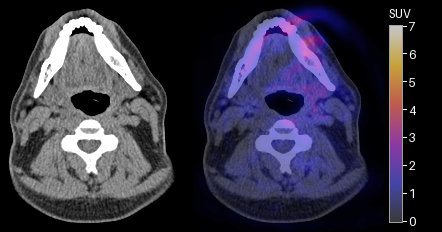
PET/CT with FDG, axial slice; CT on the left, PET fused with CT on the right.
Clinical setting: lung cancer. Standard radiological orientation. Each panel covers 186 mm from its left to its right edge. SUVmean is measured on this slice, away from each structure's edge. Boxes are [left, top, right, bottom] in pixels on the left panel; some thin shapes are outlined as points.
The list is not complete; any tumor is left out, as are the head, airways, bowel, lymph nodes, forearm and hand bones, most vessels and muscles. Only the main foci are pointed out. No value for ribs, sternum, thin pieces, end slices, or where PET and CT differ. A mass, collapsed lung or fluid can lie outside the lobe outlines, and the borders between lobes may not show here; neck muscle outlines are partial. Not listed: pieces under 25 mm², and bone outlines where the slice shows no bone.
Level of the middle cervical spine.
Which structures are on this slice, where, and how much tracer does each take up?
| Structure | Location | Uptake |
|---|---|---|
| cervical vertebrae (parts of two levels) | [80, 120, 99, 128] and outline 77,129 86,135 94,135 102,129 104,135 116,138 116,146 101,152 94,161 96,172 87,171 86,160 80,154 64,149 64,137 74,135 | SUVmean 1.3 |
Focal uptake at the level of the middle of the neck, over 4 cm in front of the spine, at [106, 36, 126, 57]: peak SUV 3.4 in this picture. A focus of increased uptake lies at the level of the middle of the neck, over 4 cm in front of the spine, near the midline, at [89, 16, 108, 33]; peak SUV 3.1 in this picture.